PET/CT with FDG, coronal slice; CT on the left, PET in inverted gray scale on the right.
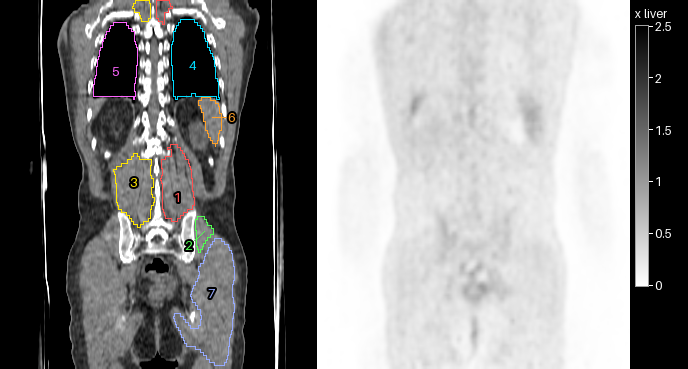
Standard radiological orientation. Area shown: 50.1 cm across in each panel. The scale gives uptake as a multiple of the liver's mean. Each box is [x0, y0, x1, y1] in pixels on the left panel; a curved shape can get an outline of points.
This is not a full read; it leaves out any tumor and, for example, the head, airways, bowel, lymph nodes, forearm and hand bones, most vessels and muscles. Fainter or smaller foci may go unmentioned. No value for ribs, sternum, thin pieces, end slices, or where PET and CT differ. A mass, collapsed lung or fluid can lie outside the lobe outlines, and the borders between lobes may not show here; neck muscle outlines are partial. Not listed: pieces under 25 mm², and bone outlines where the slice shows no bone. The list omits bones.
The plane lies in the back part of the trunk.
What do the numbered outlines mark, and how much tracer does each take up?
1: left deep back muscles, mean uptake 0.3 times the liver's
2: left gluteus medius, mean uptake 0.3 times the liver's
3: right deep back muscles, mean uptake 0.3 times the liver's
4: left lower lobe, mean uptake 0.2 times the liver's
5: right lower lobe, mean uptake 0.3 times the liver's
6: spleen, mean uptake 0.7 times the liver's
7: left gluteus maximus, mean uptake 0.3 times the liver's
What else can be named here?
Liver: [92, 97, 104, 115]
Right gluteus maximus: [82, 238, 138, 365]; mean uptake 0.3 times the liver's
Right gluteus medius: [102, 216, 119, 252]; mean uptake 0.3 times the liver's